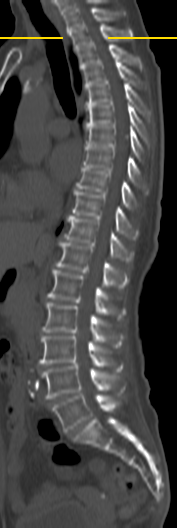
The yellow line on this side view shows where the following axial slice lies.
The slice is at T2.
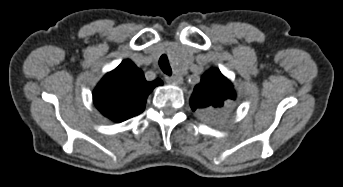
Transverse CT slice, soft-tissue window.
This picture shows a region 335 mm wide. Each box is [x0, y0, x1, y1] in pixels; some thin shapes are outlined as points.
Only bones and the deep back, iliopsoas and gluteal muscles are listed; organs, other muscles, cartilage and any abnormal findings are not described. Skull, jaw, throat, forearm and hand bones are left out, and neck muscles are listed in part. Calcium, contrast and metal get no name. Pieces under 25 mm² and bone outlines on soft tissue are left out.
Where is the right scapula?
Outline 43,93 56,96 59,114 67,125 111,152 115,160 82,138 76,138 72,150 66,151 63,147 67,140 66,132 55,114 54,106 42,98.
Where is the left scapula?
Outline 291,95 295,96 296,103 283,112 272,132 270,155 262,157 262,144 253,141 223,159 223,152 266,130 280,101.
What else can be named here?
Left clavicle: [180, 27, 211, 48]
Left paraspinal muscles: [172, 127, 198, 149]
Left rib 2: [236, 102, 248, 121]
Right clavicle: [129, 29, 158, 49]
Right rib 1: [103, 59, 121, 72]
Right rib 2: [83, 88, 91, 109]
Part of T3: [132, 119, 147, 132] and [188, 124, 196, 132] and [149, 110, 158, 114]
Right paraspinal muscles: [136, 125, 161, 148]
Left rib 1: [219, 65, 235, 80]
Left rib 3: [197, 124, 222, 136]
Right rib 3: outline 147,109 147,112 132,128 110,133 99,131 99,127 121,124 128,119 141,115
T2: [152, 85, 184, 106] and outline 149,113 165,119 171,119 182,113 185,116 184,120 179,121 170,130 168,135 170,148 166,148 163,143 162,127